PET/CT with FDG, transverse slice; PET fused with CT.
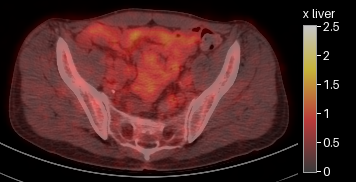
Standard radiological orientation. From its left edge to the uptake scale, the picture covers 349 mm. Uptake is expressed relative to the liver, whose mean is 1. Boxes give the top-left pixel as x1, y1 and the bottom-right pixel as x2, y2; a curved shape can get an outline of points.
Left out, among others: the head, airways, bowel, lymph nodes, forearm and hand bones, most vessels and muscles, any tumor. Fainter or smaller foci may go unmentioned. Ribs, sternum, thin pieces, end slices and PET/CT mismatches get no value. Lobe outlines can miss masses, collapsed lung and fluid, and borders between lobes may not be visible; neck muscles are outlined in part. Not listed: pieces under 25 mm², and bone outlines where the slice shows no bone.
Pelvic level.
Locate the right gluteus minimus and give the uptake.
Outline 46,35 51,40 57,72 73,94 73,101 58,92 45,75 40,45; mean uptake 0.3 times the liver's.
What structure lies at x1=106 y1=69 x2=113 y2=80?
Right iliac vein.
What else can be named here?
Left gluteus medius: outline 257,46 263,48 270,59 271,102 255,114 213,124 214,119 254,78; mean uptake 0.3 times the liver's
Right iliac artery: x1=107 y1=59 x2=111 y2=66
Left iliac artery: x1=185 y1=62 x2=189 y2=67
Right gluteus medius: outline 31,43 35,43 37,48 42,77 58,96 84,114 83,123 72,123 57,115 41,114 27,105 23,95 22,55; mean uptake 0.3 times the liver's
Left iliopsoas: x1=189 y1=34 x2=235 y2=89; mean uptake 0.3 times the liver's
Left deep back muscles: x1=156 y1=151 x2=172 y2=158
Left iliac vein: x1=181 y1=72 x2=190 y2=85
Sacrum: outline 102,95 115,109 125,114 160,122 178,116 192,104 186,121 185,141 181,146 154,151 145,159 142,152 122,145 108,132 108,114; mean uptake 0.6 times the liver's
Left ilium: outline 236,41 239,46 239,62 234,80 216,103 201,132 190,142 187,138 187,125 193,103 216,80; mean uptake 0.5 times the liver's
Left gluteus maximus: outline 260,115 267,115 269,119 262,132 198,155 188,155 189,150 211,132; mean uptake 0.3 times the liver's
Right ilium: outline 59,38 66,44 79,76 101,95 106,112 105,138 95,131 78,98 59,72; mean uptake 0.6 times the liver's
Right iliopsoas: x1=65 y1=36 x2=105 y2=85; mean uptake 0.4 times the liver's
Right deep back muscles: x1=118 y1=146 x2=142 y2=158
Right gluteus maximus: outline 27,111 97,139 109,153 99,154 41,134 30,124; mean uptake 0.3 times the liver's
Left gluteus minimus: x1=223 y1=41 x2=256 y2=101; mean uptake 0.3 times the liver's